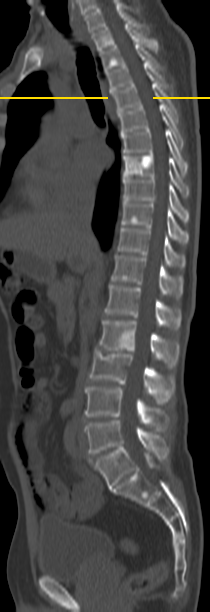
Sagittal CT along the spine; the yellow line, broken over the vertebra, marks the level of the next picture.
The line crosses the T5 vertebral body.
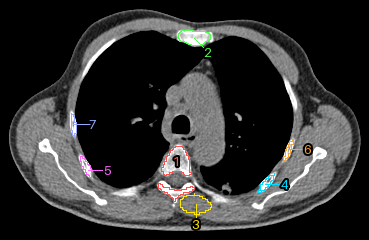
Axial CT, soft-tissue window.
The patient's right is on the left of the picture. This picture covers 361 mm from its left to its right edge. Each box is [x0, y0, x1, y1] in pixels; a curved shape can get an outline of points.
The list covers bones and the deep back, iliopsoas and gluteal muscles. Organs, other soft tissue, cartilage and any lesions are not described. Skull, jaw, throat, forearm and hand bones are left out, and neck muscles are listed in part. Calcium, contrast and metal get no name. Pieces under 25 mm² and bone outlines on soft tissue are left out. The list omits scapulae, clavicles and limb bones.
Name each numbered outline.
1: T5 vertebra
2: sternum
3: left deep back muscles
4: left 5th rib
5: right 5th rib
6: left 4th rib
7: right 4th rib
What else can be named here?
Left 3rd rib: [285, 81, 296, 109]
Left 6th rib: [204, 190, 224, 201]
Right 3rd rib: [81, 41, 113, 78]
Right 6th rib: [123, 188, 137, 195]
Right deep back muscles: [138, 191, 170, 214]